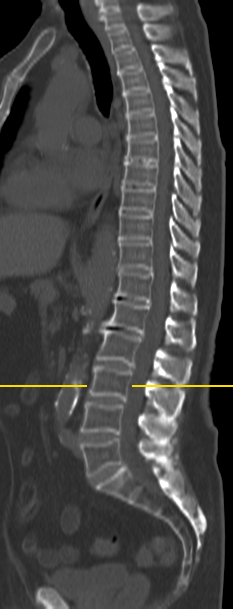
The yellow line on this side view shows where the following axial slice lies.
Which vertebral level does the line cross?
Level: L3.
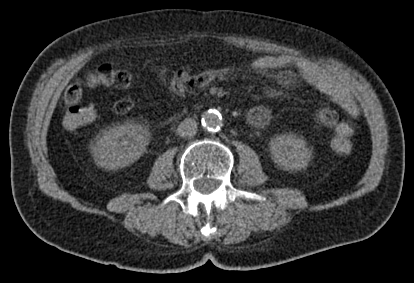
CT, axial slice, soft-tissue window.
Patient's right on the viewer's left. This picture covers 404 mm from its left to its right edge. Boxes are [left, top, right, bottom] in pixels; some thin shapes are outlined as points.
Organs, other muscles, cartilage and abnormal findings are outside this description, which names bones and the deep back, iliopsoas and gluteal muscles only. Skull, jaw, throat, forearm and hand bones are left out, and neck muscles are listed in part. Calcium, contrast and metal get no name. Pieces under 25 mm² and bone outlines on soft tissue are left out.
[{"structure": "part of L2", "location": "[190, 201, 197, 214] and [201, 226, 209, 234]"}, {"structure": "L3 vertebra", "location": "outline 204,140 217,141 228,147 232,155 229,183 238,191 258,195 260,199 239,194 223,206 223,201 215,197 209,204 208,213 202,200 195,200 189,211 184,211 177,200 163,203 183,186 181,158 187,147"}, {"structure": "left deep back muscles", "location": "[216, 200, 283, 242]"}, {"structure": "right deep back muscles", "location": "[127, 206, 200, 243]"}, {"structure": "left psoas", "location": "[236, 146, 263, 185]"}, {"structure": "right psoas", "location": "[150, 151, 174, 186]"}]